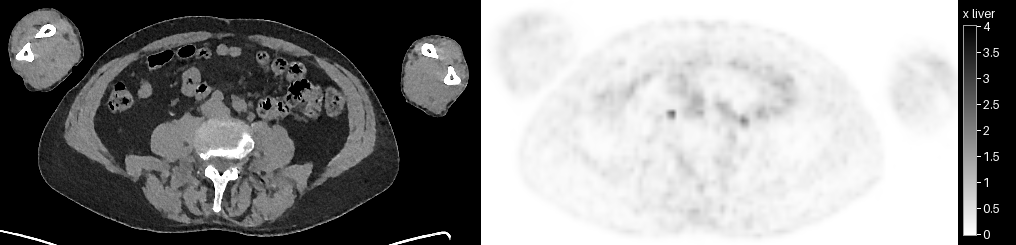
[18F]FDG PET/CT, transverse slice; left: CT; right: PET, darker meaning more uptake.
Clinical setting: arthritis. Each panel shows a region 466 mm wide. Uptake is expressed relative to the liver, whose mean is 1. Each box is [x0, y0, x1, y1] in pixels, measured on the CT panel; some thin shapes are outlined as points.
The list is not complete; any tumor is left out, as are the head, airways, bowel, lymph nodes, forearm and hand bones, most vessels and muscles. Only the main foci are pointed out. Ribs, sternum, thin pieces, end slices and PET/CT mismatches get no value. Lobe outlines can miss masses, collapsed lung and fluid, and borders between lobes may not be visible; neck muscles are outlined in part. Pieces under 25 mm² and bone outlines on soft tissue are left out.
Abdominal level.
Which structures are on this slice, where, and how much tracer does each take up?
On this slice:
Left common iliac artery: [233, 99, 247, 112]
Right common iliac artery: [211, 90, 223, 103]
Left common iliac vein: [221, 105, 227, 112]
Left paraspinal muscles: [227, 181, 290, 223]; about 0.3 x liver
Right paraspinal muscles: [147, 176, 210, 220]; about 0.3 x liver
Left psoas muscle: [256, 124, 290, 167]; about 0.2 x liver
Right psoas muscle: [151, 116, 197, 160]; about 0.3 x liver
Vertebra: outline 245,136 248,136 251,140 251,149 242,157 234,158 224,154 211,154 211,152 233,152 238,150 and outline 206,167 215,169 219,176 228,170 235,169 236,172 235,180 225,183 219,198 218,211 214,211 216,186 210,178 205,177